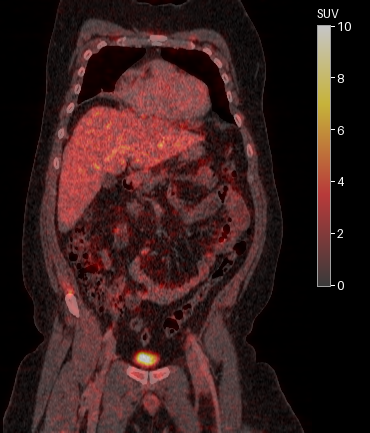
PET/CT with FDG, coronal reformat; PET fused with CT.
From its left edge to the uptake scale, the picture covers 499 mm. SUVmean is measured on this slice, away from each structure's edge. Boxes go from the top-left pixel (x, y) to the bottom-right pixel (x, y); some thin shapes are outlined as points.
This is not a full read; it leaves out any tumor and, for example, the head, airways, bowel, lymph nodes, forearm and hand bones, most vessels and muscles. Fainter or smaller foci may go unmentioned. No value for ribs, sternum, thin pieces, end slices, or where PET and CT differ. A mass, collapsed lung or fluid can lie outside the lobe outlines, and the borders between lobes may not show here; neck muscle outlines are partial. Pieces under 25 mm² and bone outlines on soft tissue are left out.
The plane lies in the front part of the trunk.
Urinary bladder, (133, 354) to (158, 366), peak above SUV 10, the top of the scale. Gallbladder, (102, 174) to (116, 186), SUVmean 1.1, well below the liver. The liver is at (57, 112) to (201, 231), SUVmean 3.0. The right middle lobe is at (77, 67) to (126, 102), SUVmean 0.4, well below the liver. Left upper lobe, outline (164, 49) (196, 51) (206, 54) (209, 61) (217, 67) (217, 74) (223, 84) (227, 108) (232, 121) (223, 119) (214, 110) (207, 84) (181, 66) (164, 59) (161, 53), SUVmean 0.4, well below the liver. Right upper lobe (85, 47) to (143, 74): SUVmean 0.5, well below the liver. Pancreas outline (160, 172) (166, 172) (168, 177) (152, 186) (147, 192) (143, 192) (140, 198) (136, 196) (136, 189) (143, 185) (144, 180) and (127, 201) to (140, 215): SUVmean 1.2, well below the liver. Stomach (177, 142) to (203, 162) and (135, 169) to (151, 181): SUVmean 1.6, below the liver. Myocardium, (162, 73) to (210, 121), SUVmean 1.9, below the liver. Right atrium (119, 88) to (132, 104): SUVmean 1.4, below the liver. The left ventricle is at (174, 81) to (203, 113), SUVmean 1.9, below the liver. The right ventricle is at (131, 60) to (178, 119), SUVmean 1.9, below the liver. Left external iliac or femoral artery outline (190, 337) (193, 337) (203, 352) (211, 381) (207, 380) (204, 376) (204, 371) (197, 359) (197, 354) (192, 346): SUVmean 1.7, below the liver. The right external iliac artery is at (103, 330) to (111, 342). The left external iliac or femoral vein is at (185, 349) to (203, 381), SUVmean 1.5, below the liver. Right external iliac or femoral vein, (99, 337) to (115, 380), SUVmean 1.5, below the liver. Portal and splenic vein at (129, 154) to (133, 156). Left iliopsoas (204, 309) to (224, 357): SUVmean 0.9. Right iliopsoas (73, 307) to (101, 383): SUVmean 1.2. The left pubic bone is at (149, 367) to (168, 385), SUVmean 2.5. The right pubic bone is at (126, 366) to (146, 383), SUVmean 2.7. The right ilium is at (65, 292) to (78, 316), SUVmean 2.1. Sternum at (149, 36) to (166, 44). Right ribs at (117, 37) to (125, 42) and (97, 41) to (106, 48) and (84, 51) to (91, 59) and (79, 67) to (84, 76) and (75, 84) to (79, 93) and (66, 103) to (73, 111) and (58, 129) to (62, 138) and (54, 157) to (58, 168). Left ribs at (190, 41) to (193, 48) and (202, 49) to (210, 55) and (214, 58) to (220, 66) and (221, 75) to (227, 83) and (227, 92) to (231, 102) and (233, 116) to (240, 126) and (247, 144) to (251, 155).